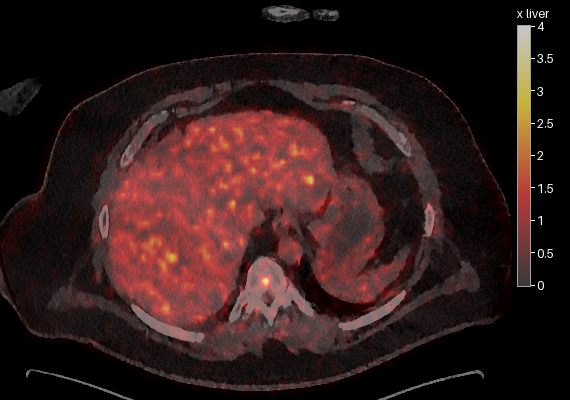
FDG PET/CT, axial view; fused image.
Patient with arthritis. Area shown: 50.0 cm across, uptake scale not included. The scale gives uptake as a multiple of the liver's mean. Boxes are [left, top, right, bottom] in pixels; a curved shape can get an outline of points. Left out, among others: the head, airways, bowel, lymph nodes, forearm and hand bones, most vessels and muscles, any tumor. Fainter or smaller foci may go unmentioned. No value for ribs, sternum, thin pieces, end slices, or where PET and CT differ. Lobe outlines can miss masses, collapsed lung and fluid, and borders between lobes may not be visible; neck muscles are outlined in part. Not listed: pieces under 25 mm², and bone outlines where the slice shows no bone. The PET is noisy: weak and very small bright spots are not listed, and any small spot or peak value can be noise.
Lower chest and upper abdomen.
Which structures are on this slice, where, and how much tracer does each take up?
[{"structure": "liver", "location": "[109, 109, 334, 329]", "uptake": "mean uptake on this slice 1.0 times the whole liver's mean"}, {"structure": "left lower lobe", "location": "outline 312,278 332,298 367,308 338,312 318,305 307,292"}, {"structure": "spleen", "location": "outline 407,246 409,255 398,277 370,300 344,300 325,291 322,286 325,281 343,282 386,266 399,250", "uptake": "mean uptake 0.6 times the liver's"}, {"structure": "stomach", "location": "[308, 173, 383, 281]", "uptake": "mean uptake 0.5 times the liver's"}, {"structure": "aorta", "location": "[278, 238, 303, 263]", "uptake": "mean uptake 0.8 times the liver's"}, {"structure": "inferior vena cava", "location": "[242, 212, 263, 232]", "uptake": "mean uptake 0.7 times the liver's"}, {"structure": "left deep back muscles", "location": "[275, 311, 330, 346]", "uptake": "mean uptake 0.3 times the liver's"}, {"structure": "right deep back muscles", "location": "[212, 314, 265, 355]", "uptake": "mean uptake 0.3 times the liver's"}, {"structure": "vertebrae (parts of two levels)", "location": "[242, 258, 292, 320] and [262, 307, 277, 324]", "uptake": "mean uptake 0.7 times the liver's"}, {"structure": "right ribs", "location": "[121, 145, 133, 164] and [100, 205, 106, 236] and [228, 291, 248, 322] and outline 131,304 161,324 202,334 202,338 197,341 183,340 161,332 141,320"}, {"structure": "left ribs", "location": "[398, 140, 410, 155] and [425, 204, 433, 233] and outline 289,287 292,287 307,302 313,310 314,316 301,310 288,296 287,290 and outline 403,290 404,297 382,317 351,329 340,326 377,310"}]